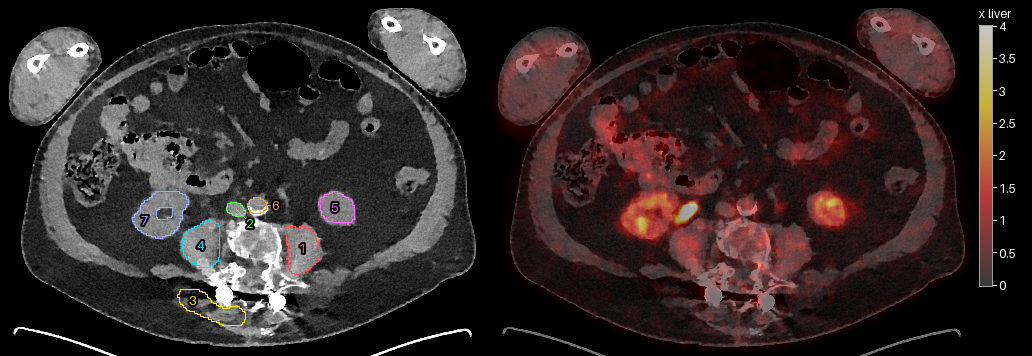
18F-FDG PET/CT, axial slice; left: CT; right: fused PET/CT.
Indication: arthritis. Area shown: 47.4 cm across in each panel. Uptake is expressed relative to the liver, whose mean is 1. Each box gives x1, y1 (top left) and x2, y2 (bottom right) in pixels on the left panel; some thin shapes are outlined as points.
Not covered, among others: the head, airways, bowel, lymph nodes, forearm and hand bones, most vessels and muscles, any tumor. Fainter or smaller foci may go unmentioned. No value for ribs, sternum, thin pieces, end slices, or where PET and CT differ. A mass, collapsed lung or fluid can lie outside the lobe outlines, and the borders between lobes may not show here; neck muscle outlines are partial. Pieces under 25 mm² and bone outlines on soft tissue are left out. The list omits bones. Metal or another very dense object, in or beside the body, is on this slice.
Abdomen.
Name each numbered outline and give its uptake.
1: left psoas muscle, about 0.6 x liver
2: IVC
3: right paraspinal muscles, about 0.2 x liver
4: right psoas muscle, about 0.8 x liver
5: left kidney, about 1.9 x liver
6: aorta, about 0.9 x liver
7: right kidney, about 1.8 x liver
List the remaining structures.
Left paraspinal muscles: x1=291 y1=285 x2=328 y2=319 and x1=259 y1=314 x2=282 y2=325; about 0.3 x liver
Increased uptake in or close to the left kidney lies at x1=327 y1=197 x2=349 y2=210; up to 3.7 x liver. On PET there is increased uptake at x1=146 y1=217 x2=158 y2=233, x1=150 y1=198 x2=167 y2=207 and x1=171 y1=194 x2=180 y2=207, in or next to the right kidney (brightest of these: up to 3.5 x liver).
Further areas of uptake in the abdomen or pelvis: x1=185 y1=202 x2=208 y2=224; peak above the display maximum of 4 x liver.